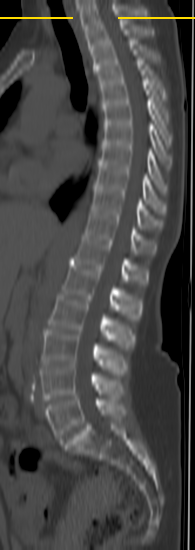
The yellow line on this side view shows where the following axial slice lies.
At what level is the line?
The line runs through the body of T1.
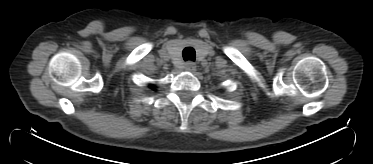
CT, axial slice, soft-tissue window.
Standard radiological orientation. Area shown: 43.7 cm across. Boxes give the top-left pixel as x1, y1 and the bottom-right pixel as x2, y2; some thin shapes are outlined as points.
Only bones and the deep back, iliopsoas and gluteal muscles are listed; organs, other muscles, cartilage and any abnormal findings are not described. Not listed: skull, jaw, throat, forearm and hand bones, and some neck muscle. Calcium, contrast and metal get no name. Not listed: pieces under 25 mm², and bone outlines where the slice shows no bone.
[{"structure": "T1 vertebra", "location": "x1=171 y1=72 x2=199 y2=90 and outline 170,94 177,97 185,105 189,105 193,100 199,102 189,112 186,126 183,129 180,128 182,123 180,112 167,97"}, {"structure": "part of T2", "location": "x1=194 y1=95 x2=215 y2=112 and x1=154 y1=98 x2=167 y2=107"}, {"structure": "left 1st rib", "location": "x1=222 y1=81 x2=235 y2=90"}, {"structure": "left 2nd rib", "location": "x1=207 y1=94 x2=240 y2=109"}, {"structure": "right 1st rib", "location": "x1=132 y1=72 x2=153 y2=85 and x1=159 y1=75 x2=172 y2=82"}, {"structure": "right 2nd rib", "location": "x1=145 y1=98 x2=153 y2=103"}, {"structure": "left clavicle", "location": "outline 227,48 234,49 241,54 256,72 262,85 226,53 and x1=268 y1=91 x2=279 y2=97"}, {"structure": "right clavicle", "location": "x1=125 y1=44 x2=149 y2=65"}, {"structure": "left humerus", "location": "x1=292 y1=57 x2=327 y2=98"}, {"structure": "right humerus", "location": "x1=49 y1=51 x2=81 y2=88"}, {"structure": "left scapula", "location": "x1=273 y1=71 x2=297 y2=95 and x1=304 y1=100 x2=323 y2=113"}, {"structure": "right scapula", "location": "x1=71 y1=72 x2=102 y2=92 and x1=58 y1=98 x2=73 y2=112"}, {"structure": "left deep back muscles", "location": "x1=190 y1=109 x2=212 y2=128"}, {"structure": "right deep back muscles", "location": "x1=154 y1=105 x2=177 y2=124"}]